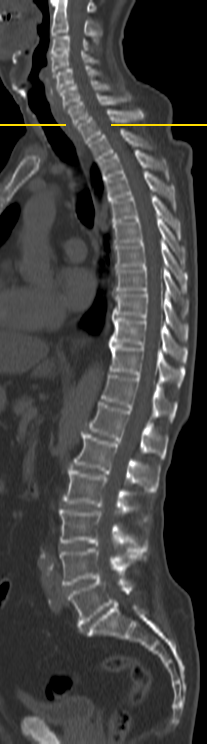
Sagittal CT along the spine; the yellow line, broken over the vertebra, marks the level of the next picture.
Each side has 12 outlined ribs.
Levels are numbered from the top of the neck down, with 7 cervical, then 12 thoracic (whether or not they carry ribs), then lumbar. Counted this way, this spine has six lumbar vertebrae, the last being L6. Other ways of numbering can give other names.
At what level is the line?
The line crosses the T1 vertebral body.
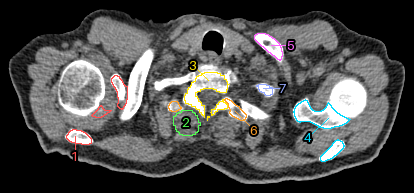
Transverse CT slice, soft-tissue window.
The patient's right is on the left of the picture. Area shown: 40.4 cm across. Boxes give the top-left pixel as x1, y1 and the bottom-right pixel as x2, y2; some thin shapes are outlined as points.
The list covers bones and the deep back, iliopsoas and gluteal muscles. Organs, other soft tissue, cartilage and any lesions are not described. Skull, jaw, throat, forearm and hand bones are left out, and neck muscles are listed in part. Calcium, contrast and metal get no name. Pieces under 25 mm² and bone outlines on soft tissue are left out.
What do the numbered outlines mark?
1: right scapula
2: right deep back muscles
3: T1 vertebra
4: left scapula
5: left clavicle
6: T2 vertebra
7: left 1st rib
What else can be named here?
Part of C7: x1=200 y1=65 x2=210 y2=68
Left 2nd rib: x1=239 y1=100 x2=266 y2=118
Right 1st rib: x1=154 y1=74 x2=191 y2=89
Right clavicle: x1=121 y1=48 x2=154 y2=118
Left humerus: x1=328 y1=79 x2=365 y2=118
Right humerus: x1=58 y1=61 x2=104 y2=116
Left deep back muscles: x1=211 y1=115 x2=240 y2=140